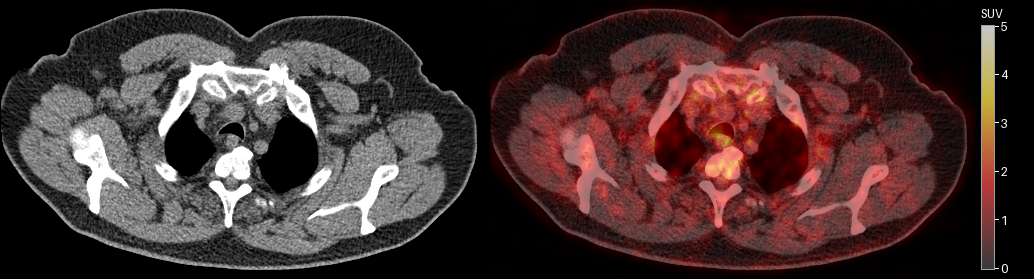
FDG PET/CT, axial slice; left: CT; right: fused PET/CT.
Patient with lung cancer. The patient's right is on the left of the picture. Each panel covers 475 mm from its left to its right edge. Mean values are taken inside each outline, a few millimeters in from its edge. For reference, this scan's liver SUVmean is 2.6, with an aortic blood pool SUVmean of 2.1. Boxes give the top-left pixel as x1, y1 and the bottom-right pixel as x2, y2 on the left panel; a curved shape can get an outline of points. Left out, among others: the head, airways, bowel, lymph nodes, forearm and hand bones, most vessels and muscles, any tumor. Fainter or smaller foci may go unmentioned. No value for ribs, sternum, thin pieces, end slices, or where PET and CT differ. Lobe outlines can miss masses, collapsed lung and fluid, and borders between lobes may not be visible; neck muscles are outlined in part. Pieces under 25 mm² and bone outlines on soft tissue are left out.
Lower neck and top of the chest.
| Structure | Location | Uptake |
|---|---|---|
| left upper lobe | x1=260 y1=118 x2=316 y2=191 | SUVmean about 0.7, well below the liver |
| right upper lobe | x1=166 y1=114 x2=213 y2=174 | SUVmean about 0.8, well below the liver |
| left deep back muscles | x1=235 y1=199 x2=267 y2=228 | SUVmean about 0.8 |
| right deep back muscles | x1=189 y1=189 x2=222 y2=225 | SUVmean about 1.0 |
| left clavicle | x1=257 y1=87 x2=278 y2=103 | - |
| right clavicle | x1=202 y1=79 x2=225 y2=98 | - |
| right humerus | x1=68 y1=126 x2=92 y2=152 | - |
| left scapula | outline 388,162 395,163 398,172 378,190 368,215 374,226 372,231 361,232 361,212 357,206 314,215 340,202 359,200 367,191 375,170 | SUVmean about 1.5 |
| right scapula | outline 92,135 100,138 110,165 125,184 110,179 102,183 98,212 90,209 86,190 92,170 74,155 | SUVmean about 1.4 |
| sternum | x1=212 y1=62 x2=273 y2=93 | - |
| vertebrae (parts of two levels) | x1=215 y1=148 x2=250 y2=177 and outline 211,182 219,182 228,191 236,191 240,186 250,186 251,190 234,203 231,224 228,227 224,222 226,212 223,202 209,185 and x1=257 y1=199 x2=265 y2=205 | SUVmean about 2.3 |
| right ribs | outline 192,66 199,68 199,74 190,101 160,136 158,126 171,108 180,80 183,82 191,74 and x1=157 y1=165 x2=176 y2=181 | - |
| left ribs | x1=286 y1=80 x2=316 y2=136 and x1=303 y1=171 x2=330 y2=194 | - |